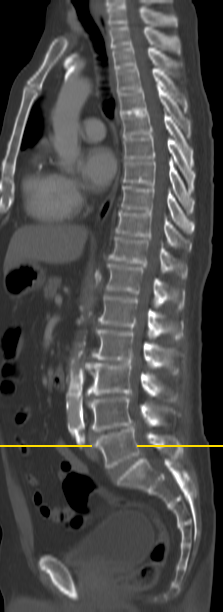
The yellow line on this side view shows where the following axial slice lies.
The line crosses the L5 vertebral body.
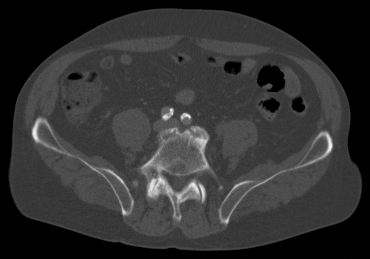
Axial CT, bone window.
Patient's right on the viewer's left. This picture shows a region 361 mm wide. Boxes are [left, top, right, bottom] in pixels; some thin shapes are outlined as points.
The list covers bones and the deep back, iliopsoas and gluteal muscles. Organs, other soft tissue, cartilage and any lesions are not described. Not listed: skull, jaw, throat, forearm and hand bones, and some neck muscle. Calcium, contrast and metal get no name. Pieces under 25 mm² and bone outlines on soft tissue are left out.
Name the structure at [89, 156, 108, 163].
Right iliacus muscle.
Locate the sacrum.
At [132, 181, 137, 186].
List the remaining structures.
Left paraspinal muscles: [185, 204, 217, 236]
L5: [140, 127, 208, 175] and outline 158,178 167,181 174,192 179,193 191,183 199,190 199,200 186,199 179,203 179,220 172,217 174,207 165,194 156,199 151,197
Left gluteus medius: outline 318,161 325,161 324,174 307,191 264,211 244,216 237,214 238,206 255,190 283,176 301,172
Right gluteus medius: outline 38,149 50,150 99,176 113,193 114,205 108,208 81,197 43,162
Right paraspinal muscles: [134, 197, 171, 234]
Left iliacus muscle: outline 311,136 307,151 297,162 259,177 243,177 243,173 260,164 282,160
Right iliac bone: outline 37,116 47,120 56,139 66,149 95,166 113,170 124,181 133,198 133,209 128,216 123,216 114,190 102,175 70,155 35,142 31,130
Left iliac bone: outline 320,130 327,130 333,143 325,157 255,186 234,207 227,225 220,223 218,209 235,184 264,180 278,170 299,163
Right psoas muscle: [114, 110, 148, 151]
Left psoas muscle: [218, 121, 254, 159]